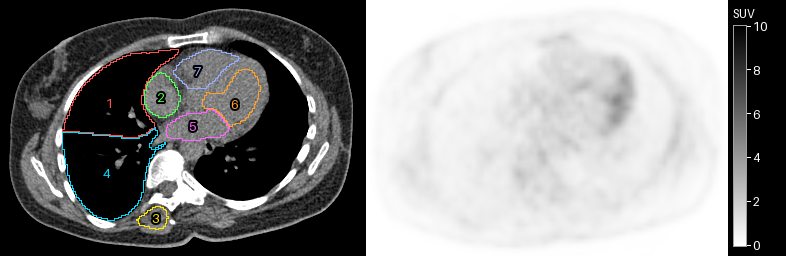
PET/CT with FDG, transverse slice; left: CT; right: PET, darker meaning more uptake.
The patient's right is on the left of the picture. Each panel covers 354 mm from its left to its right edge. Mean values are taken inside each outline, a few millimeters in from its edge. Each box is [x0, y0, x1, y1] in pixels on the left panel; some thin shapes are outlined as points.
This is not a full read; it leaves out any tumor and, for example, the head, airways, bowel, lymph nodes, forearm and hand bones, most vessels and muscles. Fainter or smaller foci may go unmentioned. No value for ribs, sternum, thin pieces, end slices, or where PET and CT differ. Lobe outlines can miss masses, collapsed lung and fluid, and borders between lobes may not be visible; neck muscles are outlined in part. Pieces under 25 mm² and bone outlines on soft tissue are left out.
The slice passes through the chest.
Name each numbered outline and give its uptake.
1: right middle lobe, SUVmean about 0.5
2: right atrium, SUVmean about 1.4
3: right deep back muscles, SUVmean about 0.7
4: right lower lobe, SUVmean about 0.7
5: left atrium, SUVmean about 1.5
6: left ventricle, SUVmean about 2.2
7: right ventricle, SUVmean about 1.4
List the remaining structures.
Left lower lobe: [195, 115, 308, 200]; SUVmean about 0.8
Left upper lobe: outline 235,41 257,45 288,70 306,99 306,115 293,115 263,131 250,131 269,103 269,79 263,64 235,48; SUVmean about 0.5
Myocardium: outline 239,59 254,59 262,65 269,94 257,120 245,131 235,134 230,127 245,121 258,101 261,91 258,76 252,69 241,68 223,91 206,89; SUVmean about 2.6
Aorta: [181, 141, 203, 161]; SUVmean about 1.5
Left deep back muscles: [178, 206, 223, 223]; SUVmean about 0.8
Left scapula: [309, 143, 328, 173]
Right scapula: [31, 158, 61, 196]
Sternum: [173, 33, 204, 47]
Vertebrae (parts of two levels): [149, 152, 181, 188] and [175, 179, 203, 205] and [141, 193, 185, 211]; SUVmean about 1.7
Right ribs: [64, 69, 97, 111] and [56, 130, 61, 146] and [58, 155, 64, 171] and [65, 182, 74, 201] and [89, 216, 115, 228]
Left ribs: [272, 53, 300, 84] and [307, 96, 314, 112] and [307, 125, 314, 138] and [298, 145, 308, 163] and [275, 170, 294, 191] and [184, 172, 215, 196] and [221, 198, 265, 209]